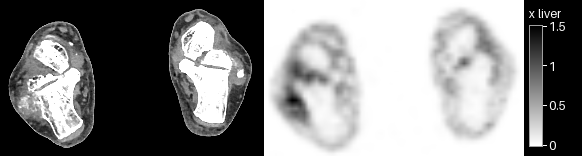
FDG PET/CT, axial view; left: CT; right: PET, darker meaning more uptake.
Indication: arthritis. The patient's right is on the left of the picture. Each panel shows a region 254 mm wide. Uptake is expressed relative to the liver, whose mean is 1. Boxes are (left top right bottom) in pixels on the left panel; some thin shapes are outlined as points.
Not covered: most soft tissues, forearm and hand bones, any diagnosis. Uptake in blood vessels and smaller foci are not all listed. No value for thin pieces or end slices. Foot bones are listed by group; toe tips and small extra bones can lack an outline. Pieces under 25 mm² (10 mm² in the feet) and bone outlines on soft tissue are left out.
Ankle or foot level.
On this slice:
Left fibula: (234 60 243 76)
Right fibula: (25 95 33 107)
Left tarsal bones: (180 20 233 122); mean uptake 0.1 times the liver's
Right tarsal bones: (28 39 81 137); mean uptake 0.1 times the liver's away from the focus
There is a focus of increased uptake in the right ankle or foot, next to the right tarsal bones (peak over 1.5 x liver, where the scale ends), at (20 86 41 118). A focus of increased uptake lies at the edge of the right tarsal bones, at (26 62 52 81); peak uptake 1.1 times the liver's mean. Blood vessels and other physiologic uptake can look like this, as can disease.